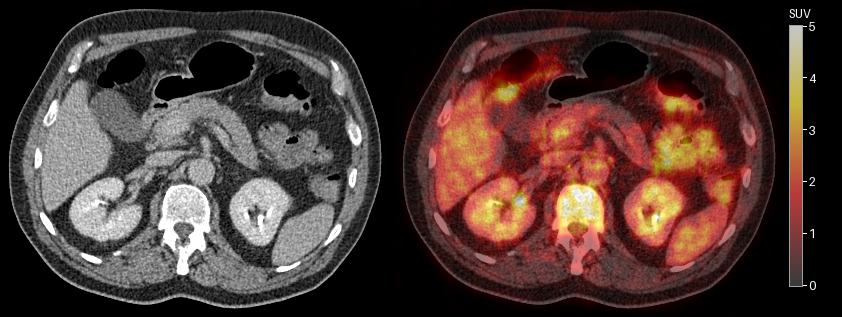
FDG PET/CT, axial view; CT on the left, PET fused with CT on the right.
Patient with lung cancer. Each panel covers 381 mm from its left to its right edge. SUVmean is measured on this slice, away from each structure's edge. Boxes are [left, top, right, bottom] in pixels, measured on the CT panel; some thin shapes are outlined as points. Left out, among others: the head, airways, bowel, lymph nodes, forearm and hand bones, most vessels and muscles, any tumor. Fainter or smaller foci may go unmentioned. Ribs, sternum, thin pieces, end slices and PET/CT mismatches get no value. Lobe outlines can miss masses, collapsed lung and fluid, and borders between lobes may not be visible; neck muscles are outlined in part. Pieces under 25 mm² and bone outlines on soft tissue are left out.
Abdomen.
| Structure | Location | Uptake |
|---|---|---|
| gallbladder | [90, 90, 138, 141] | SUVmean 1.1 away from the focus, below the liver |
| left kidney | [230, 179, 291, 246] | SUVmean 2.8, above the liver |
| right kidney | [70, 177, 141, 241] | SUVmean 2.6, similar to the liver |
| liver | [41, 80, 110, 210] | SUVmean 2.3 |
| pancreas | outline 193,97 214,99 240,117 257,153 254,169 233,155 232,136 217,119 199,116 188,121 184,116 178,116 166,123 166,132 177,142 162,145 156,141 153,135 155,123 176,105 | SUVmean 1.4, below the liver |
| spleen | [272, 203, 334, 264] | SUVmean 2.2, similar to the liver |
| stomach | [152, 40, 257, 107] | SUVmean 0.1, well below the liver |
| aorta | [188, 159, 214, 184] | SUVmean 2.1, similar to the liver |
| inferior vena cava | [147, 151, 175, 165] | SUVmean 2.0, similar to the liver |
| portal and splenic vein | [167, 117, 189, 135] and [210, 123, 231, 150] | SUVmean 1.9, below the liver |
| left deep back muscles | [193, 248, 260, 290] | SUVmean 0.6 |
| right deep back muscles | [105, 247, 172, 282] | SUVmean 0.7 |
| left psoas | [215, 208, 217, 222] | - |
| right psoas | [150, 199, 157, 226] | - |
| vertebrae (parts of two levels) | [159, 185, 208, 250] and [166, 239, 175, 249] and [177, 241, 199, 273] | SUVmean 4.1 |
| right ribs | [44, 100, 57, 124] and [35, 148, 40, 167] and [41, 213, 54, 233] and [81, 253, 100, 262] | - |
| left ribs | [349, 128, 360, 144] and [350, 170, 355, 185] and [325, 225, 340, 244] and [278, 262, 300, 270] | - |
On PET there is increased uptake at [258, 214, 268, 222], in or next to the left kidney (peak above SUV 5, the top of the scale). Increased uptake in or close to the right kidney lies at [120, 195, 130, 206]; peak above SUV 5, the top of the scale.
There is a focus of increased uptake at the edge of the gallbladder (peak SUV 4.5 in this picture), at [111, 87, 121, 93].